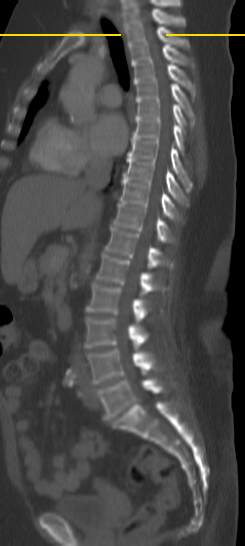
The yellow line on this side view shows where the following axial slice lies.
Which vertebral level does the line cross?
The line crosses the T2 vertebral body.
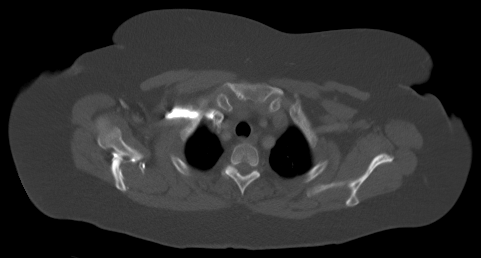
CT, axial slice, bone window.
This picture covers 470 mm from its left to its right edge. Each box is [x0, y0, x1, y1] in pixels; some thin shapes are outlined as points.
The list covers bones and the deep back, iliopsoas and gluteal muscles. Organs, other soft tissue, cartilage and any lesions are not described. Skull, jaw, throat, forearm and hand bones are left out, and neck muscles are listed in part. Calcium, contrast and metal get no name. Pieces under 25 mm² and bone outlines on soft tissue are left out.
T2 vertebra: [223, 143, 259, 193]. Left 1st rib at outline 296,103 299,103 299,108 315,135 315,146 311,146 307,135 291,117 290,109. The left 2nd rib is at [305, 161, 326, 182]. Right 1st rib: [180, 101, 206, 140]. Right 2nd rib at [171, 157, 189, 174]. The sternum is at [224, 83, 281, 101]. Left clavicle at [269, 97, 281, 111]. Right clavicle: [215, 93, 231, 112]. Right humerus at [96, 118, 117, 136]. Left scapula at outline 379,153 390,155 392,160 377,166 363,182 356,193 357,203 345,203 349,194 345,185 316,192 322,185 357,177. The right scapula is at [97, 129, 144, 190]. The left deep back muscles are at [247, 181, 273, 203]. The right deep back muscles are at [207, 178, 238, 200].